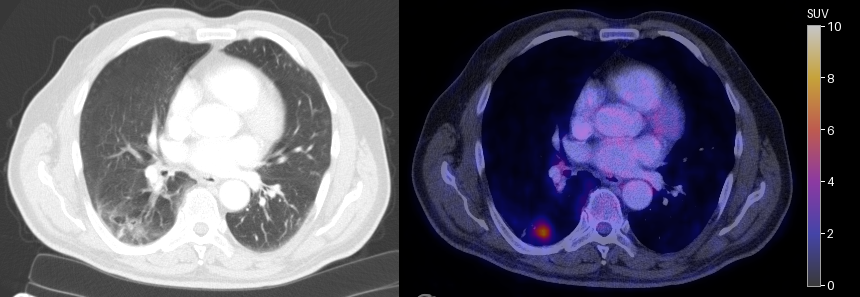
[18F]FDG PET/CT, transverse slice (lung window); CT on the left, PET fused with CT on the right.
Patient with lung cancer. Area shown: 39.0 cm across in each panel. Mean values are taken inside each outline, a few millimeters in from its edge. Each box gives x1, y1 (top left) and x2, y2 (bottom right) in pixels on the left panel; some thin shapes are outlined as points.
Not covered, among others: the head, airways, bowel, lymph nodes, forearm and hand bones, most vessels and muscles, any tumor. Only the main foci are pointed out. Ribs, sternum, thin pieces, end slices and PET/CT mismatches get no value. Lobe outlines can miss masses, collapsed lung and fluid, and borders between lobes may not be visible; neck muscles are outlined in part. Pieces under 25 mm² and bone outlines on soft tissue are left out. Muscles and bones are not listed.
Chest.
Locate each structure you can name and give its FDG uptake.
On this slice:
- Lower lobe of the left lung: x1=225 y1=177 x2=317 y2=252; mean SUV 0.8
- Lower lobe of the right lung: x1=88 y1=169 x2=195 y2=242; mean SUV 1.1
- Middle lobe of the right lung: x1=88 y1=66 x2=187 y2=179; mean SUV 0.6
- Upper lobe of the left lung: x1=221 y1=37 x2=331 y2=188; mean SUV 0.6
- Upper lobe of the right lung: outline 158,37 169,37 178,42 209,43 211,48 189,70 184,65 152,68 121,82 98,100 87,119 87,153 92,172 100,181 92,192 88,192 79,147 79,125 91,85 110,60 145,40; mean SUV 0.4
- Heart muscle: x1=244 y1=96 x2=280 y2=138; mean SUV 2.5
- Left atrium: x1=187 y1=136 x2=257 y2=172; mean SUV 2.4
- Right atrium: x1=170 y1=85 x2=194 y2=125; mean SUV 2.3
- Right ventricle: x1=205 y1=63 x2=261 y2=110; mean SUV 2.0
- Aorta: x1=192 y1=103 x2=237 y2=136 and x1=219 y1=180 x2=249 y2=210; mean SUV 2.5
There is a focus of increased uptake in the right lung field, in or next to the lower lobe of the right lung (SUV up to 7.3 here), at x1=131 y1=223 x2=147 y2=240.